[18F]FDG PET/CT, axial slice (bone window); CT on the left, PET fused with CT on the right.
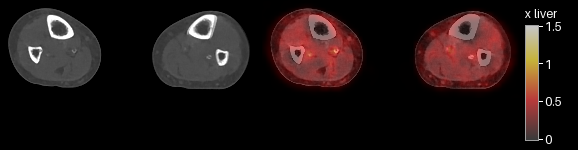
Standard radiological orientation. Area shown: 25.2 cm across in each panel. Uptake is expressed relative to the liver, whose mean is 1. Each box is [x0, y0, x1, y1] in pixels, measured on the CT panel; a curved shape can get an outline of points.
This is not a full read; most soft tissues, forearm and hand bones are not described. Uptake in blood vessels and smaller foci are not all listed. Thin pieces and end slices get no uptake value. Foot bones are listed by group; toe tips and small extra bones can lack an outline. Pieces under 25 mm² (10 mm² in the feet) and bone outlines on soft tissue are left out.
The slice passes through the lower legs.
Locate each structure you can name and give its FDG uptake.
Structures:
Left fibula: [215, 48, 229, 66]
Right fibula: [27, 45, 42, 62]
Left tibia: [187, 13, 217, 39]; mean uptake 0.1 times the liver's
Right tibia: [46, 13, 73, 39]; mean uptake 0.1 times the liver's